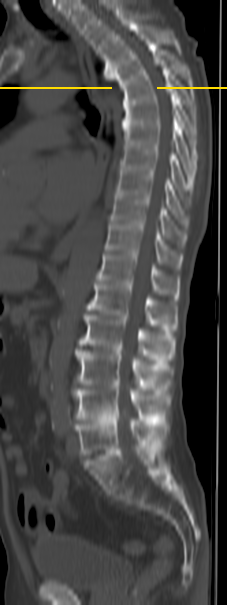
The yellow line on this side view shows where the following axial slice lies.
The slice is at T5.
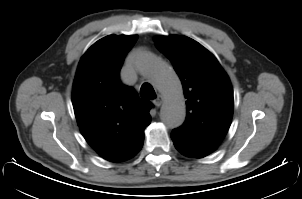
Axial CT, soft-tissue window.
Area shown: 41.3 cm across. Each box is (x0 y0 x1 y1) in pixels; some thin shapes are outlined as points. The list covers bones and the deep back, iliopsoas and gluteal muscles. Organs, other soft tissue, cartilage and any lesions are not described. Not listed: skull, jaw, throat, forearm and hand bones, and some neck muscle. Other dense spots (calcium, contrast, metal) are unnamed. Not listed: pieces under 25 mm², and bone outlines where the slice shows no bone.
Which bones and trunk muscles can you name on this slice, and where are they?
The T5 vertebra is at (146 123 169 151) and (145 155 170 169). Left rib 2: (192 36 219 61). The left rib 3 is at (234 91 238 106). Left rib 4 at (229 121 237 138). Left rib 5 at (191 151 222 163). Right rib 2: (84 31 105 51). The right rib 3 is at (68 101 74 119). Right rib 4: (75 133 85 147). The right rib 5 is at (93 157 111 167). Sternum: (129 18 166 34). The left scapula is at outline 255,110 261,111 263,116 255,120 255,131 239,153 239,158 246,163 221,170 221,164 234,154 252,133 252,112. The right scapula is at outline 43,112 52,112 54,114 56,137 78,160 80,165 87,168 86,171 71,166 72,157 54,138 53,124 41,116. The left paraspinal muscles are at (161 162 184 174). Right paraspinal muscles at (130 163 154 176).